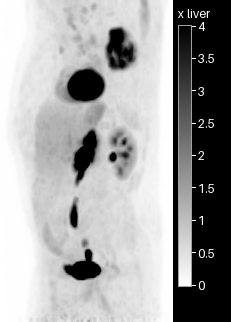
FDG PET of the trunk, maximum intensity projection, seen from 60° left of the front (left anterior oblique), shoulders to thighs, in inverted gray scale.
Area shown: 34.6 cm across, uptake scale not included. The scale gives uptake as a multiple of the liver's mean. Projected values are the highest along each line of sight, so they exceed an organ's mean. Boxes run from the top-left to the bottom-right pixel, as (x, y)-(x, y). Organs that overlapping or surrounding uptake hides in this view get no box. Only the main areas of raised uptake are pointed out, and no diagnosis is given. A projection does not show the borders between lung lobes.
[{"structure": "heart", "location": "(54, 61)-(105, 107)", "uptake": "peak above the display maximum of 4 x liver"}, {"structure": "liver", "location": "(32, 97)-(100, 182)", "uptake": "around 1.1 on the scale as projected"}, {"structure": "spleen", "location": "(108, 101)-(142, 135)", "uptake": "around 0.7 on the scale as projected"}, {"structure": "left kidney", "location": "(102, 126)-(140, 182)", "uptake": "peak above the display maximum of 4 x liver"}, {"structure": "right kidney", "location": "(68, 126)-(102, 182)", "uptake": "peak above the display maximum of 4 x liver"}, {"structure": "bladder", "location": "(60, 249)-(104, 282)", "uptake": "peak above the display maximum of 4 x liver"}]
An area of increased uptake lies in the chest, left of the midline, covering (104, 26)-(137, 70); peak above the display maximum of 4 x liver.
Further areas of uptake project over the abdomen or pelvis at (68, 199)-(78, 227); peak above the display maximum of 4 x liver.